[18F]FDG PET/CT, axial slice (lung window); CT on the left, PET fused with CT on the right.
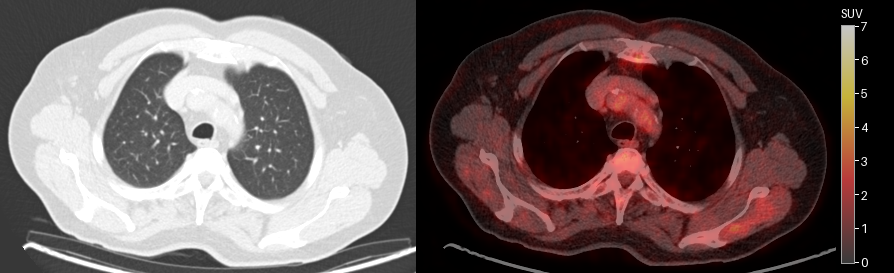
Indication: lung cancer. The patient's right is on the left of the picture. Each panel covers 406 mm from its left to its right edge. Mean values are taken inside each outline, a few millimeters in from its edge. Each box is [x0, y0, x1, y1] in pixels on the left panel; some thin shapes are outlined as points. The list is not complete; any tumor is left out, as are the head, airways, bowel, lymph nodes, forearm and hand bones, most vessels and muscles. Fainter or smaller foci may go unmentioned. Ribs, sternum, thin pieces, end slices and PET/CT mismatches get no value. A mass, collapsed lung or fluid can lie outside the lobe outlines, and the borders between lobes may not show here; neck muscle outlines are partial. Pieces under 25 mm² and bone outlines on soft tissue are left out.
Chest.
| Structure | Location | Uptake |
|---|---|---|
| left upper lobe | [225, 63, 313, 199] | SUVmean 0.5 |
| right upper lobe | [103, 53, 196, 187] | SUVmean 0.5 |
| left deep back muscles | [208, 199, 239, 221] | SUVmean 0.9 |
| right deep back muscles | [165, 196, 194, 218] | SUVmean 1.3 |
| left scapula | outline 336,187 346,187 347,194 333,198 323,214 299,231 297,237 303,242 301,245 274,243 260,246 266,237 295,228 319,214 | SUVmean 1.7 |
| right scapula | outline 61,150 76,157 83,186 126,215 131,230 115,213 104,208 97,209 88,221 77,216 84,206 84,199 73,170 59,156 | SUVmean 1.0 |
| sternum | [199, 38, 235, 62] | - |
| vertebrae (parts of two levels) | [189, 148, 224, 172] and outline 195,171 197,171 196,179 199,186 191,187 188,192 169,198 168,194 180,183 184,183 and [211, 176, 222, 187] and [194, 188, 211, 224] and [220, 188, 239, 204] | - |
| right ribs | [136, 43, 164, 65] and [94, 136, 102, 162] and outline 186,163 189,173 167,192 166,197 134,199 121,195 112,187 119,185 150,190 175,177 | - |
| left ribs | [269, 57, 291, 75] and [309, 148, 321, 186] and outline 226,167 233,181 247,194 279,209 263,212 243,205 239,195 223,178 | - |